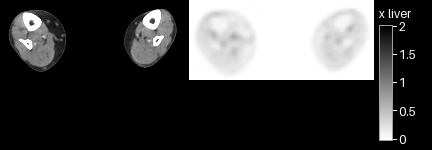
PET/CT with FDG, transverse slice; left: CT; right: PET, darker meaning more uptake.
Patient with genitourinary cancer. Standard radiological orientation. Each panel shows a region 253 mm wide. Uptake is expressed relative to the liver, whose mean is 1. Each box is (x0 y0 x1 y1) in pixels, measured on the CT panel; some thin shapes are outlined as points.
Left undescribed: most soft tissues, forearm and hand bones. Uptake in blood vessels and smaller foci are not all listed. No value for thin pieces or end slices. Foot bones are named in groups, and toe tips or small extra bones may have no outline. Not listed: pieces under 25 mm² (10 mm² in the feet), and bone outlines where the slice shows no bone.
Lower legs.
Left fibula at (153 35 162 45). The right fibula is at (20 39 31 48). Left tibia (143 9 160 29): mean uptake 0.1 times the liver's. Right tibia (23 12 40 31): mean uptake 0.1 times the liver's.